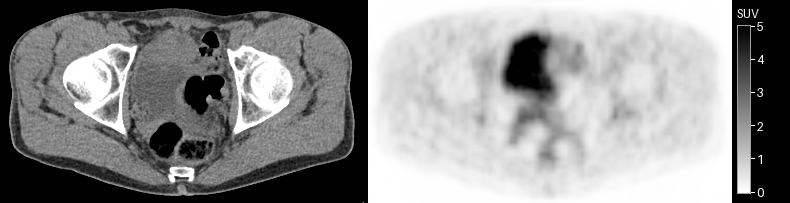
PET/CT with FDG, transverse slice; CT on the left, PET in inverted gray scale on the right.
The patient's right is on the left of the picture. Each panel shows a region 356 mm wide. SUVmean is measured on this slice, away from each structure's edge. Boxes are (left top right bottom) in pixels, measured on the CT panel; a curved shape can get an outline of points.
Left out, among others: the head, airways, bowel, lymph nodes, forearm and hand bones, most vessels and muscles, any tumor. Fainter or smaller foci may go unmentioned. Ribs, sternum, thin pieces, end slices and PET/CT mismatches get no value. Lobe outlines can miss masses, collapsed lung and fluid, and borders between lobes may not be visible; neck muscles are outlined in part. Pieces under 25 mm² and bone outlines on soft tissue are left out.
The slice passes through the pelvis.
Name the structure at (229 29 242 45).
Left external iliac or femoral vein.
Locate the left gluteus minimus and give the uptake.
Outline 310,48 315,48 321,59 318,79 307,102 293,115 286,115 286,109 308,78; SUVmean 0.8.
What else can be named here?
Left external iliac or femoral artery: (242 22 253 33)
Right femur: (62 54 111 103); SUVmean 0.6
Right external iliac or femoral artery: (106 22 118 31)
Left hip bone around the acetabulum: (226 46 289 133); SUVmean 1.2
Urinary bladder: (132 31 190 103); peak above SUV 5, the top of the scale
Right hip bone around the acetabulum: (77 43 136 133); SUVmean 1.2
Left gluteus maximus: (203 116 339 182); SUVmean 0.6
Right iliopsoas: (63 19 108 45); SUVmean 0.8
Left iliopsoas: (246 22 296 50); SUVmean 0.9
Coccyx or lowest sacrum: (168 166 193 181)
Left gluteus medius: (297 57 342 124); SUVmean 0.7
Right external iliac or femoral vein: (116 26 128 41)
Right gluteus minimus: outline 43,62 48,63 45,72 48,87 59,99 75,109 75,113 52,107 43,98 39,76
Right gluteus medius: (16 62 55 121); SUVmean 0.7
Right gluteus maximus: (25 119 158 182); SUVmean 0.6
Left femur: (250 60 293 103); SUVmean 0.5